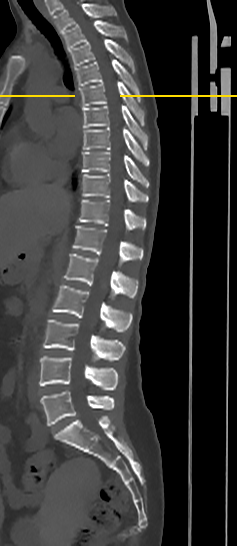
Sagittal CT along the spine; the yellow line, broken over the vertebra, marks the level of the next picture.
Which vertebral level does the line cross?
The line crosses the T6 vertebral body.
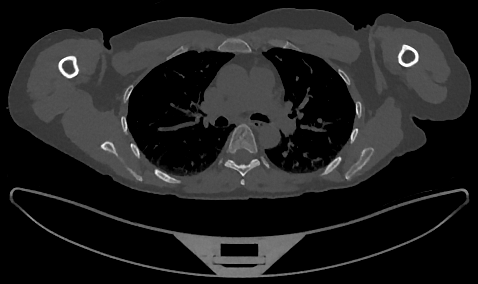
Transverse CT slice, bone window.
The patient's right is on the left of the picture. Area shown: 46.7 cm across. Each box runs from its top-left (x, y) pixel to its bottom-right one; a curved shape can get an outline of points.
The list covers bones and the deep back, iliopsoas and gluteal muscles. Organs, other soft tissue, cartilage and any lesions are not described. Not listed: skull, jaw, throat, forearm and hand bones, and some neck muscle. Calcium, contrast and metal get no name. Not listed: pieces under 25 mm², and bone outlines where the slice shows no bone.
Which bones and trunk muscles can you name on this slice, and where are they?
[{"structure": "T6 vertebra", "location": "(227, 124) to (257, 153) and (224, 161) to (259, 176)"}, {"structure": "left 2nd rib", "location": "(283, 41) to (299, 49)"}, {"structure": "left 3rd rib", "location": "(338, 69) to (350, 83)"}, {"structure": "left 4th rib", "location": "(355, 101) to (360, 117)"}, {"structure": "left 5th rib", "location": "(351, 127) to (357, 143)"}, {"structure": "left 6th rib", "location": "(321, 157) to (340, 174)"}, {"structure": "right 2nd rib", "location": "(167, 46) to (186, 59)"}, {"structure": "right 3rd rib", "location": "(124, 84) to (133, 102)"}, {"structure": "right 4th rib", "location": "(121, 117) to (126, 133)"}, {"structure": "right 5th rib", "location": "(130, 143) to (139, 157)"}, {"structure": "right 6th rib", "location": "(154, 169) to (179, 182)"}, {"structure": "sternum", "location": "(218, 38) to (251, 52)"}, {"structure": "left humerus", "location": "(397, 43) to (419, 67)"}, {"structure": "right humerus", "location": "(58, 54) to (78, 78)"}, {"structure": "left scapula", "location": "(347, 148) to (373, 179)"}, {"structure": "right scapula", "location": "(101, 142) to (141, 181)"}, {"structure": "left deep back muscles", "location": "(247, 169) to (279, 186)"}, {"structure": "right deep back muscles", "location": "(206, 169) to (239, 186)"}]